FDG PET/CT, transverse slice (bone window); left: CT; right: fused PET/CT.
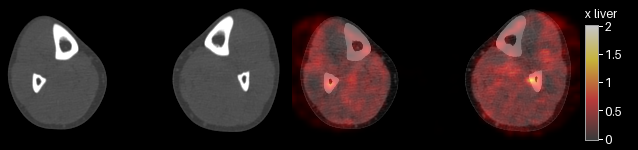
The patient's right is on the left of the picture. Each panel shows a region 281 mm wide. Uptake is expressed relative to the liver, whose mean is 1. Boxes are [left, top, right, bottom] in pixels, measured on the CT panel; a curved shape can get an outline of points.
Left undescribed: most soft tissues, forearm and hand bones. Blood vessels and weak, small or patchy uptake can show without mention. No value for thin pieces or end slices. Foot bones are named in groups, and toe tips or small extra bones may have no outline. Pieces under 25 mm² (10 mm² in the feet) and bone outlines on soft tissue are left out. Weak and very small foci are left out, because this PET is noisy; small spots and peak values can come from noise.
Lower legs.
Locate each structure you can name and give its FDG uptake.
Left fibula [237, 70, 249, 91]: no mean, as the focus overlaps it. Right fibula at [32, 72, 45, 93]. Left tibia [204, 15, 233, 57]: about 0.3 x liver. Right tibia, [52, 23, 78, 61], about 0.3 x liver.
A focus of increased uptake lies at the edge of the left fibula, at [234, 77, 246, 84]; up to 1.4 x liver. Blood vessels and other physiologic uptake can look like this, as can disease.